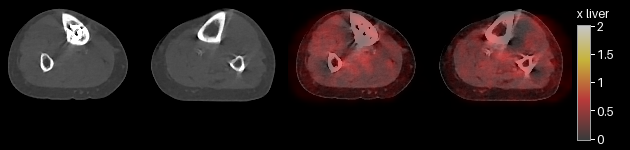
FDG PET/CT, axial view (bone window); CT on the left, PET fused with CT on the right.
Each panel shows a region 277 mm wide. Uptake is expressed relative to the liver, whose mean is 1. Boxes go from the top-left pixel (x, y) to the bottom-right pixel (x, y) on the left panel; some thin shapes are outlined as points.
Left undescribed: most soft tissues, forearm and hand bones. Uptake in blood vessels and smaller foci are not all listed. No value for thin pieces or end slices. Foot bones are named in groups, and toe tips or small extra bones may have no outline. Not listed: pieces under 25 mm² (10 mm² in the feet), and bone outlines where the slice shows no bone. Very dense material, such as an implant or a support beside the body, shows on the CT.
The slice passes through the lower legs.
Left fibula at (230, 56) to (246, 75). Right fibula at (39, 53) to (54, 72). Left tibia, (198, 11) to (230, 45), mean uptake 0.3 times the liver's. The right tibia is at (61, 13) to (89, 47), mean uptake 0.3 times the liver's.